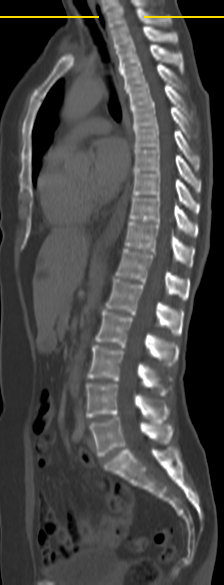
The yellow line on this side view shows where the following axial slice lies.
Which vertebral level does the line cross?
The line crosses the T1 vertebral body.
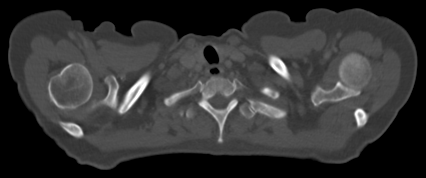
Axial CT, bone window.
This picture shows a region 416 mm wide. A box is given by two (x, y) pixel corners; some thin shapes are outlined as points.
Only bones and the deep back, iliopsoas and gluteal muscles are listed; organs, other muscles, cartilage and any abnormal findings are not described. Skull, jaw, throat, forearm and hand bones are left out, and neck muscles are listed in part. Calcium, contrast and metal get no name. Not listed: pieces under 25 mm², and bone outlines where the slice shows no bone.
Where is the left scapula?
At (311, 80)-(361, 105) and (353, 108)-(368, 127).
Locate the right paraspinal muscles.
At (185, 112)-(215, 136).
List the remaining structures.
Left clavicle: (268, 54)-(290, 80)
Part of T2: (239, 103)-(253, 117) and (187, 109)-(193, 117)
Right scapula: (83, 78)-(119, 111) and (60, 121)-(82, 137)
T1: outline (211, 77) (227, 78) (235, 89) (229, 96) (216, 93) (208, 97) (206, 100) (214, 109) (224, 109) (230, 101) (237, 100) (224, 120) (221, 141) (218, 121) (198, 104) (202, 89)
Left rib 2: (248, 99)-(284, 117)
Left rib 1: (261, 88)-(278, 97)
Right rib 1: (165, 84)-(199, 105)
Right humerus: (48, 63)-(92, 109)
Left humerus: (338, 53)-(370, 89)
Right clavicle: outline (147, 72) (148, 81) (130, 107) (122, 113) (114, 112) (126, 93)
Left paraspinal muscles: (227, 114)-(252, 137)